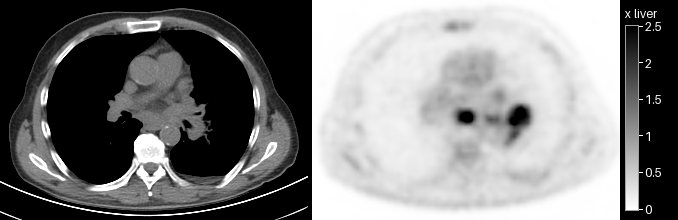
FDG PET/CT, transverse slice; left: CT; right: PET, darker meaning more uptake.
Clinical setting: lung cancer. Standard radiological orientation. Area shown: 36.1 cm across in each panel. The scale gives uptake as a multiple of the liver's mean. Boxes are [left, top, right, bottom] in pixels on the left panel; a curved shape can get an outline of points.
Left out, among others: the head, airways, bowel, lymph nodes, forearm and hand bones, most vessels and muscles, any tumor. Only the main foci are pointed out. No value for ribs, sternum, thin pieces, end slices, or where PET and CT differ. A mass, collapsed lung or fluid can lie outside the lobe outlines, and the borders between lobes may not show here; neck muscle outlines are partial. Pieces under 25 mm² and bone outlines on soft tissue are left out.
Thoracic level.
Structures:
Left lower lobe: [171, 123, 251, 181]; mean uptake 0.3 times the liver's
Right lower lobe: [51, 115, 140, 183]; mean uptake 0.2 times the liver's
Right middle lobe: [48, 68, 121, 124]; mean uptake 0.2 times the liver's
Left upper lobe: [162, 31, 253, 126]; mean uptake 0.2 times the liver's
Right upper lobe: [56, 32, 158, 82]; mean uptake 0.2 times the liver's
Aorta: [130, 56, 156, 83] and [159, 125, 180, 145]; mean uptake 0.7 times the liver's
Pulmonary artery: [158, 53, 180, 85] and [116, 104, 126, 111]; mean uptake 0.8 times the liver's
Left deep back muscles: [154, 180, 188, 198]; mean uptake 0.3 times the liver's
Right deep back muscles: [119, 180, 145, 198]; mean uptake 0.3 times the liver's
Left scapula: [244, 142, 276, 172]
Right scapula: [29, 154, 64, 180]
Sternum: [129, 21, 159, 32]
Vertebrae (parts of two levels): [135, 135, 163, 163] and [138, 167, 147, 174] and [154, 167, 163, 174] and [137, 172, 164, 188]
Right ribs: [55, 45, 72, 64] and [41, 89, 47, 105] and [42, 123, 50, 138] and [52, 153, 67, 175] and outline 134,159 137,162 137,167 124,184 107,190 93,189 99,185 111,183 123,176 131,167
Left ribs: [220, 39, 241, 59] and [253, 89, 259, 108] and [249, 128, 258, 146] and [163, 159, 184, 184] and [216, 163, 242, 187]
A focus of increased uptake lies in the chest, near the midline, at [143, 109, 163, 124]; peak over 2.5 x liver, where the scale ends. Focal uptake in the chest, left of the midline, at [193, 104, 218, 140]: peak over 2.5 x liver, where the scale ends. There is a focus of increased uptake in the chest, left of the midline (peak uptake 1.7 times the liver's mean), at [174, 116, 187, 122].